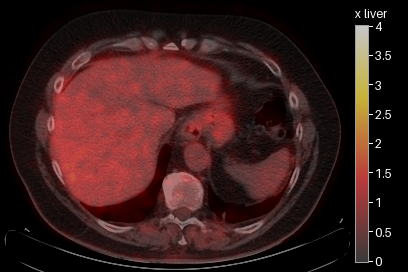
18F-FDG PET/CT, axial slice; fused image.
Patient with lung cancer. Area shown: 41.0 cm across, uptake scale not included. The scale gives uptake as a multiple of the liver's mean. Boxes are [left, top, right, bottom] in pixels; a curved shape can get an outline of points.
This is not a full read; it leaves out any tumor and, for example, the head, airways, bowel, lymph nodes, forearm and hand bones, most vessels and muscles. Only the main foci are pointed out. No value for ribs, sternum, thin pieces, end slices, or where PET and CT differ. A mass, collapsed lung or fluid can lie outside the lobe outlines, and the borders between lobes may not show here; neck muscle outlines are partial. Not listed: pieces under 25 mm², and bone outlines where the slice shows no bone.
Lower chest and upper abdomen.
Liver [53, 57, 215, 205]: mean uptake on this slice 1.1 times the whole liver's mean. Left lower lobe, [209, 189, 280, 222], mean uptake 0.3 times the liver's. The right lower lobe is at outline 164,146 167,146 168,153 160,188 152,208 140,220 113,221 95,216 86,207 119,205 142,194 152,185, mean uptake 0.5 times the liver's. Spleen [225, 148, 289, 198]: mean uptake 0.6 times the liver's. Stomach [196, 95, 234, 147]: mean uptake 1.0 times the liver's. Aorta [184, 142, 208, 171]: mean uptake 0.7 times the liver's. Inferior vena cava: [153, 122, 167, 135]. Left deep back muscles, [186, 228, 227, 248], mean uptake 0.6 times the liver's. The right deep back muscles are at [135, 226, 177, 245], mean uptake 0.4 times the liver's. The sternum is at [167, 44, 175, 48]. The vertebrae (parts of three levels) are at [167, 173, 199, 188] and [165, 183, 201, 210] and outline 169,215 181,222 195,218 204,223 207,229 202,231 199,226 192,223 188,223 181,228 177,223 171,221 161,224 161,219 and [179, 238, 185, 244]. Right ribs at [72, 55, 86, 68] and [54, 77, 62, 93] and [48, 117, 53, 131] and [52, 161, 63, 183] and [98, 220, 131, 232]. Left ribs: [266, 61, 281, 75] and [290, 93, 297, 108] and [296, 124, 301, 139] and [289, 168, 299, 191] and [234, 221, 263, 233].